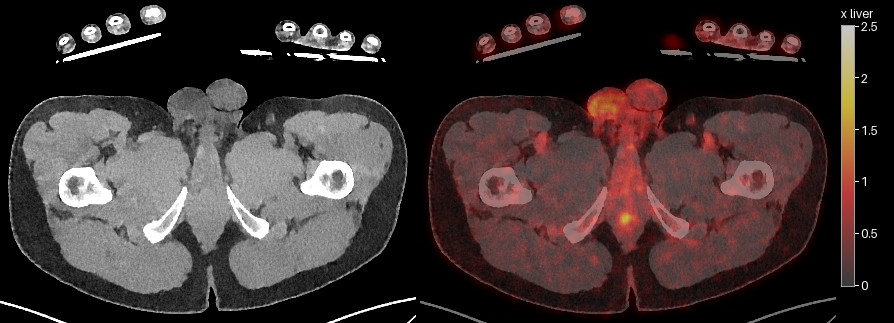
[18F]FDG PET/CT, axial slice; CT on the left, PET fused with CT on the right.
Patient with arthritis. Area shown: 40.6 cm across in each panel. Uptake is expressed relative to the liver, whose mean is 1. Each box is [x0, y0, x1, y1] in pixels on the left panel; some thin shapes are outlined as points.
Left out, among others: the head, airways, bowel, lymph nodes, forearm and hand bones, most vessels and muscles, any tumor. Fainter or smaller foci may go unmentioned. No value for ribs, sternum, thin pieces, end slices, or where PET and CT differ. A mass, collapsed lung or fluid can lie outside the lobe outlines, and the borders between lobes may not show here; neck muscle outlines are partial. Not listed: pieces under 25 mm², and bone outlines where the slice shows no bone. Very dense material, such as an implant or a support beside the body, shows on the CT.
Pelvic level.
| Structure | Location | Uptake |
|---|---|---|
| left gluteus maximus | [232, 212, 355, 286] | about 0.2 x liver |
| right gluteus maximus | [53, 219, 189, 289] | about 0.2 x liver |
| left ischiopubic ramus and ischium | outline 226,189 232,191 249,214 267,223 264,236 256,237 245,230 229,202 | about 0.5 x liver |
| right ischiopubic ramus and ischium | outline 182,189 185,189 184,200 172,228 161,239 151,242 143,228 166,214 | about 0.5 x liver |
| left femur | [302, 158, 354, 199] | about 0.3 x liver |
| right femur | [59, 166, 110, 207] | about 0.3 x liver |